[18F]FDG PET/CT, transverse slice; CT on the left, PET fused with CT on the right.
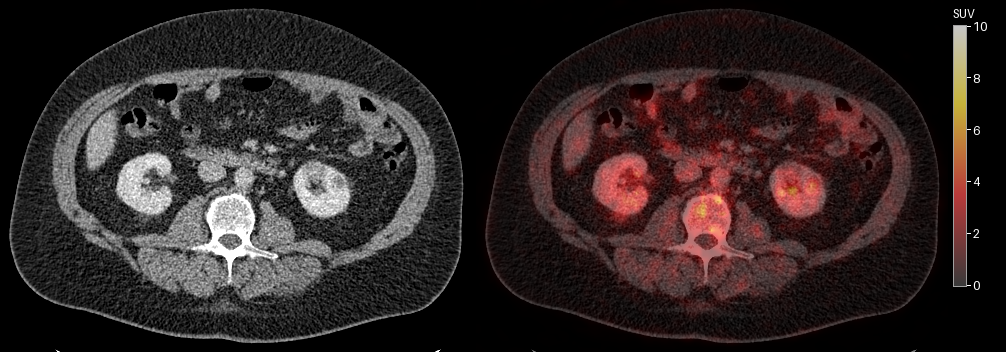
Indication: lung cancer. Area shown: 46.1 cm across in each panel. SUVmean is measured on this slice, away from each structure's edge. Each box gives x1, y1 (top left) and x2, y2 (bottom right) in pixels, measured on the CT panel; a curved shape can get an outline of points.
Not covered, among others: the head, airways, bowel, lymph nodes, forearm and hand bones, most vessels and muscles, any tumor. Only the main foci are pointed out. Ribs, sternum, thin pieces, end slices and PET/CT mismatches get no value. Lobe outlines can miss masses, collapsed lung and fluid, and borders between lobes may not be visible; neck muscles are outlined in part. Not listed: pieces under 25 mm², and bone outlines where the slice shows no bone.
Abdomen.
| Structure | Location | Uptake |
|---|---|---|
| left kidney | x1=293 y1=161 x2=349 y2=216 | SUVmean about 2.9 |
| right kidney | x1=116 y1=154 x2=171 y2=214 | SUVmean about 3.0 |
| liver | x1=86 y1=110 x2=115 y2=169 | - |
| aorta | x1=233 y1=167 x2=254 y2=186 | SUVmean about 2.6 |
| inferior vena cava | x1=198 y1=163 x2=225 y2=180 | SUVmean about 2.3 |
| left deep back muscles | x1=235 y1=254 x2=314 y2=297 | SUVmean about 0.9 |
| right deep back muscles | x1=143 y1=252 x2=225 y2=293 | SUVmean about 1.1 |
| left psoas | x1=256 y1=203 x2=292 y2=245 | SUVmean about 1.4 |
| right psoas | x1=170 y1=200 x2=203 y2=242 | SUVmean about 1.4 |
| vertebra | outline 230,194 240,194 252,209 250,244 275,254 276,258 239,254 230,262 228,276 227,259 223,254 196,248 207,245 213,238 205,216 210,203 216,197 | SUVmean about 3.6 |
On PET there is increased uptake at x1=302 y1=190 x2=307 y2=195, x1=311 y1=186 x2=320 y2=196 and x1=333 y1=183 x2=339 y2=189, in or next to the left kidney (brightest of these: peak SUV 5.5 in this picture).